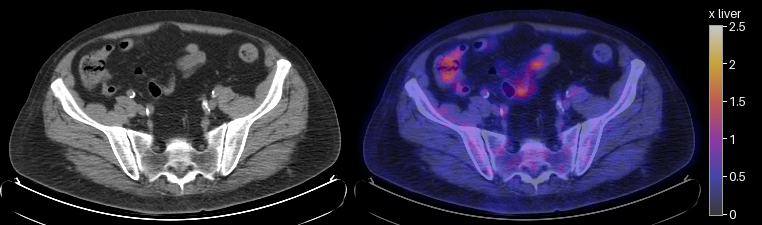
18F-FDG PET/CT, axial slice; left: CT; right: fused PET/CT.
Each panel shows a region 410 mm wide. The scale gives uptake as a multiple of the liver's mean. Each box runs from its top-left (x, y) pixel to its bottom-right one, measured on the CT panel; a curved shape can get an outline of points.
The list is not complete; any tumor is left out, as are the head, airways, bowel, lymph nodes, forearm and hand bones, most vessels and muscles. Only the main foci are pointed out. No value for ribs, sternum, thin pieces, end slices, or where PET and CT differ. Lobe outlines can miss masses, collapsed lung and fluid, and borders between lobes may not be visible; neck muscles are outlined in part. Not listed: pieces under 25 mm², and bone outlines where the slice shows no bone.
Pelvis.
Left iliac artery: (212, 88) to (218, 97). Right iliac artery at (126, 90) to (134, 97). The left iliac vein is at (207, 99) to (215, 110). Right iliac vein: (137, 105) to (144, 115). Left deep back muscles, (187, 180) to (210, 193), mean uptake 0.4 times the liver's. The right deep back muscles are at (151, 179) to (177, 195), mean uptake 0.4 times the liver's. Left gluteus maximus, outline (284, 142) (291, 143) (293, 148) (288, 159) (279, 167) (235, 188) (222, 187) (225, 181) (255, 156), mean uptake 0.4 times the liver's. Right gluteus maximus, outline (69, 150) (100, 160) (137, 183) (143, 191) (128, 192) (90, 178) (68, 162) (65, 152), mean uptake 0.4 times the liver's. Left gluteus medius, outline (295, 81) (299, 81) (305, 90) (305, 111) (301, 127) (296, 132) (247, 154) (247, 143) (258, 129) (288, 108), mean uptake 0.3 times the liver's. Right gluteus medius outline (47, 111) (52, 111) (65, 123) (105, 142) (113, 159) (50, 138) (44, 127) (44, 115): mean uptake 0.4 times the liver's. Left gluteus minimus at outline (286, 81) (289, 82) (289, 93) (283, 111) (274, 118) (256, 125) (256, 121) (279, 101). Right gluteus minimus: outline (55, 102) (70, 116) (96, 130) (98, 134) (65, 122) (58, 113). The left iliopsoas is at (217, 68) to (275, 118), mean uptake 0.4 times the liver's. Right iliopsoas, (76, 97) to (135, 125), mean uptake 0.6 times the liver's. Left ilium outline (280, 60) (290, 64) (282, 81) (280, 97) (272, 108) (251, 123) (237, 162) (224, 175) (221, 163) (227, 124) (252, 113) (263, 103) (274, 84) (277, 62): mean uptake 0.6 times the liver's. The right ilium is at outline (57, 79) (61, 80) (76, 105) (86, 115) (104, 125) (125, 129) (138, 172) (137, 179) (124, 171) (103, 131) (66, 112) (51, 88), mean uptake 0.7 times the liver's. The sacrum is at (128, 126) to (225, 188), mean uptake 0.7 times the liver's.